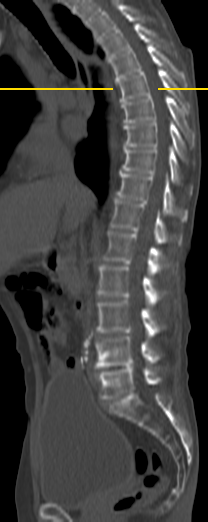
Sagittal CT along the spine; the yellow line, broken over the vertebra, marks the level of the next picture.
The slice is at T7.
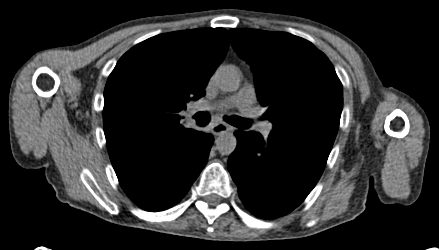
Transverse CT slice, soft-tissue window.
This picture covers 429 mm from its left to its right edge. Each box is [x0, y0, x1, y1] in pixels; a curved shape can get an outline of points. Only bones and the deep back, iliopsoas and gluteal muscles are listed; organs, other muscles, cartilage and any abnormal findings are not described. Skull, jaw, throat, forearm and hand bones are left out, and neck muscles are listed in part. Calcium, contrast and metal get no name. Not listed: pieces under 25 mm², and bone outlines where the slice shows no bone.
| Structure | Location |
|---|---|
| T7 vertebra | [197, 163, 230, 196] and [195, 203, 228, 222] |
| left 3rd rib | [289, 28, 313, 42] |
| left 4th rib | [335, 66, 348, 85] |
| left 5th rib | [340, 108, 348, 128] |
| left 6th rib | [328, 146, 337, 167] |
| left 7th rib | [304, 185, 320, 208] |
| left 8th rib | [231, 196, 271, 227] |
| right 3rd rib | [134, 31, 159, 44] |
| right 4th rib | [103, 60, 114, 76] |
| right 5th rib | [95, 94, 103, 110] |
| right 6th rib | [97, 128, 105, 147] |
| right 7th rib | [106, 165, 117, 188] |
| right 8th rib | outline 194,189 196,198 172,219 150,221 132,212 134,209 146,213 166,211 187,201 |
| sternum | [211, 16, 238, 27] |
| left humerus | [384, 109, 409, 137] |
| right humerus | [32, 66, 59, 96] |
| right scapula | outline 84,168 91,173 106,197 116,205 116,212 109,211 85,185 80,175 |
| left deep back muscles | [215, 216, 246, 235] |
| right deep back muscles | [180, 213, 205, 228] |